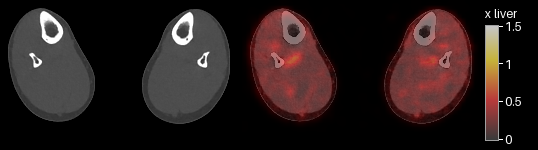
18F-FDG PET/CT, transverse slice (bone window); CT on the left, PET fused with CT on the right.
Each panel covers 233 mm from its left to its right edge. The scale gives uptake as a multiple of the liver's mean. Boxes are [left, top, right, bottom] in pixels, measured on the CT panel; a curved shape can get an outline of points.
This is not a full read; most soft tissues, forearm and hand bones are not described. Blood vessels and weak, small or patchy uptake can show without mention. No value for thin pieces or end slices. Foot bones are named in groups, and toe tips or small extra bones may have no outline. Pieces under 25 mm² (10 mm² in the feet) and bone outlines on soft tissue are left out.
Lower legs.
| Structure | Location | Uptake |
|---|---|---|
| left fibula | [198, 51, 209, 67] | - |
| right fibula | [29, 51, 42, 67] | - |
| left tibia | [172, 11, 194, 46] | mean uptake 0.1 times the liver's |
| right tibia | [40, 10, 63, 44] | mean uptake 0.1 times the liver's |